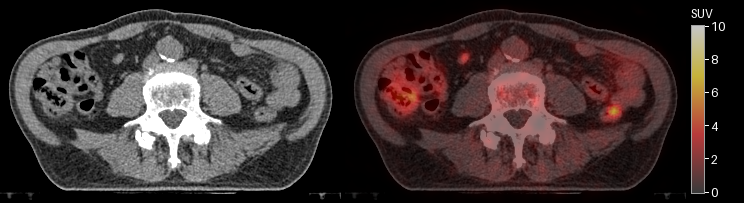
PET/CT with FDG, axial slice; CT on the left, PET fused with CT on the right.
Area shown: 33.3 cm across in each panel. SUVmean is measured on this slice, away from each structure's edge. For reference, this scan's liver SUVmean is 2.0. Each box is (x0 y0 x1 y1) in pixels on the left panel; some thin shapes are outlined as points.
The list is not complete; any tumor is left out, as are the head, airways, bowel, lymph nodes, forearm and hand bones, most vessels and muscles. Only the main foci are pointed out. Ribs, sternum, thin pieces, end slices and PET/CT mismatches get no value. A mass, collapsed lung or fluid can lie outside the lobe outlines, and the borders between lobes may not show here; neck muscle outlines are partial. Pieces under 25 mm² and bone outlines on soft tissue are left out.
The slice passes through the abdomen.
The aorta is at (156 36 183 60), SUVmean 1.4, below the liver. The inferior vena cava is at (145 56 156 64). The left deep back muscles are at (182 135 243 180), SUVmean 1.0. Right deep back muscles, (102 136 167 178), SUVmean 0.9. Left psoas, (202 75 238 114), SUVmean 0.8. The right psoas is at (110 75 143 115), SUVmean 0.8. Vertebra outline 164,73 192,76 198,84 198,107 205,115 221,122 207,121 204,124 206,140 200,143 194,141 193,132 182,134 176,144 176,158 180,161 173,166 168,160 171,157 170,145 163,134 150,129 147,134 152,136 152,144 145,147 136,138 137,132 142,137 142,125 125,126 147,111 144,87 148,79: SUVmean 1.9.
There is also increased uptake at (52 91 71 102) and (263 106 274 115) (highest among them: peak SUV 6.5 in this picture), outside the named organs.